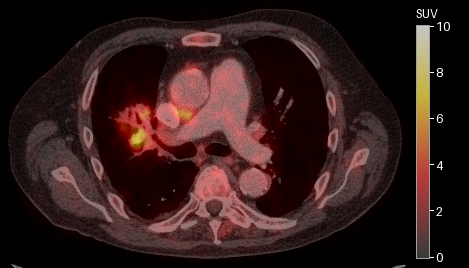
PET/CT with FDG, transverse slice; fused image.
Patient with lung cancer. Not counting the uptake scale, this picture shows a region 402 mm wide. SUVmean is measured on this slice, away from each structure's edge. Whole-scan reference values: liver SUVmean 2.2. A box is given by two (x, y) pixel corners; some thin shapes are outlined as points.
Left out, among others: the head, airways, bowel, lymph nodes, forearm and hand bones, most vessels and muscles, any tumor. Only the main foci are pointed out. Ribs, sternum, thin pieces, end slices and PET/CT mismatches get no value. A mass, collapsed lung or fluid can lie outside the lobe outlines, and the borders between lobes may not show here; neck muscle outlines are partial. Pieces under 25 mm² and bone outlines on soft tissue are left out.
The slice passes through the chest.
Outlined structures:
Lower lobe of the left lung: (256, 158)-(318, 217); mean SUV 0.7, well below the liver
Lower lobe of the right lung: (125, 162)-(195, 218); mean SUV 0.7, well below the liver
Upper lobe of the left lung: (245, 36)-(327, 169); mean SUV 0.6, well below the liver
Upper lobe of the right lung: (91, 45)-(166, 194) and (155, 159)-(166, 170); mean SUV 0.6, well below the liver
Aorta: (171, 71)-(207, 107) and (239, 168)-(267, 197); mean SUV 1.8, below the liver
Pulmonary artery: (177, 61)-(269, 160); mean SUV 1.8, below the liver
Left paraspinal muscles: (221, 222)-(255, 240); mean SUV 1.3
Right paraspinal muscles: (177, 223)-(210, 241); mean SUV 0.9
Left scapula: outline (361, 149) (368, 150) (365, 162) (353, 167) (340, 190) (320, 206) (323, 198) (341, 186) (354, 154)
Right scapula: outline (60, 167) (67, 168) (80, 192) (88, 200) (101, 205) (110, 219) (100, 209) (87, 202) (70, 182) (58, 180) (52, 174); mean SUV 1.3
Sternum: (182, 32)-(219, 46)
Vertebrae (parts of two levels): (196, 165)-(226, 195) and outline (224, 196) (227, 198) (229, 206) (249, 222) (249, 226) (241, 226) (224, 215) (223, 217) (219, 215) (224, 204) (217, 198) and (196, 198)-(209, 217) and (181, 219)-(196, 227) and (210, 221)-(220, 243)
Right ribs: (82, 68)-(96, 107) and (84, 127)-(92, 146) and (91, 158)-(101, 178) and (108, 193)-(127, 217) and outline (192, 194) (196, 197) (195, 208) (172, 231) (148, 229) (151, 224) (158, 224) (174, 216) (190, 201)
Left ribs: (291, 39)-(318, 66) and (327, 90)-(335, 114) and (328, 128)-(337, 150) and (316, 171)-(329, 198) and outline (234, 192) (243, 204) (260, 215) (292, 219) (295, 223) (282, 228) (257, 226) (231, 204) (230, 198)
A focus of increased uptake lies in the chest, right of the midline, next to the upper lobe of the right lung, at (118, 106)-(165, 152); SUV up to 7.2 here. There is a focus of increased uptake in the chest, right of the midline, next to the pulmonary artery and the aorta (SUV up to 6.0 here), at (169, 104)-(192, 121).